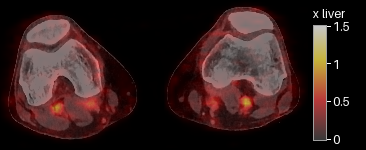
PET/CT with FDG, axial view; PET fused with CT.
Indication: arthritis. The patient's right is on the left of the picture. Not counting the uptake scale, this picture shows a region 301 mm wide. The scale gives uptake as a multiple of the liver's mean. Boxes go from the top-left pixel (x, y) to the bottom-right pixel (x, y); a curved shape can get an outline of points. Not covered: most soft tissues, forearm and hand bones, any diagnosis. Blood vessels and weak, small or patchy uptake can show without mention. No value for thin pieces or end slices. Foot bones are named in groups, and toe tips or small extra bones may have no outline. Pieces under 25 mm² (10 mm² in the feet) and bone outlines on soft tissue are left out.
Level of the knees.
Outlined structures:
- Left femur: (203, 32) to (286, 95); about 0.1 x liver
- Right femur: (18, 39) to (100, 104); about 0.1 x liver
- Left kneecap: (229, 12) to (272, 34); about 0.1 x liver
- Right kneecap: (26, 19) to (68, 43); about 0.1 x liver